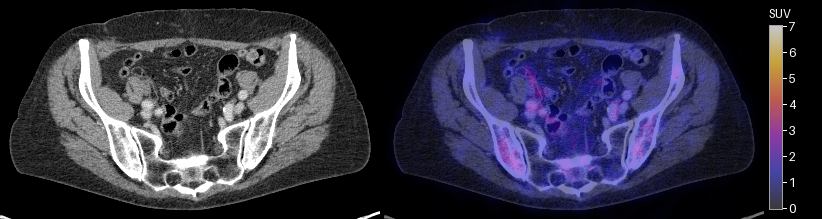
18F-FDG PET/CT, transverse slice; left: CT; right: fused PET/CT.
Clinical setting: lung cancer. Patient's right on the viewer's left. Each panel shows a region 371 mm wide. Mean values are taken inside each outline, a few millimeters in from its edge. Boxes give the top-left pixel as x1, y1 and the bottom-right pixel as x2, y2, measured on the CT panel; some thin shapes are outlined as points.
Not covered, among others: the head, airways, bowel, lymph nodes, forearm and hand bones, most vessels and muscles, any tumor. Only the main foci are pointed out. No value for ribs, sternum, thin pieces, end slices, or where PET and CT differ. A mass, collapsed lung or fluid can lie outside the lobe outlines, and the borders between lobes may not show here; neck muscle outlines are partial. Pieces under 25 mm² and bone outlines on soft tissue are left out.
Pelvic level.
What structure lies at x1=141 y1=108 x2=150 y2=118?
Right iliac vein.
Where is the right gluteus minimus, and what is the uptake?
Outline 73,53 78,56 76,86 93,115 76,103 68,89 65,65; SUVmean 0.7.
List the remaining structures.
Left gluteus minimus: outline 299,45 306,45 314,53 309,89 295,106 284,110 301,83; SUVmean 0.7
Right gluteus medius: outline 54,65 60,65 67,97 103,131 106,149 62,126 51,114 48,75; SUVmean 0.7
Right iliac artery: x1=142 y1=99 x2=152 y2=107
Right iliopsoas: x1=91 y1=64 x2=144 y2=120; SUVmean 0.9
Right gluteus maximus: outline 62,135 80,139 119,173 146,188 149,194 128,191 74,160 62,147; SUVmean 0.6
Sacrum: x1=133 y1=122 x2=247 y2=197; SUVmean 1.1
Left iliac vein: x1=233 y1=101 x2=244 y2=114
Left ilium: outline 290,35 295,35 300,83 278,111 269,147 250,169 242,161 247,121 267,110 282,94 290,64; SUVmean 1.8
Left iliopsoas: x1=238 y1=42 x2=289 y2=110; SUVmean 0.8
Left gluteus medius: outline 315,53 324,58 332,71 329,109 320,120 307,124 283,140 276,140 276,130 285,116 310,94 315,84; SUVmean 0.8
Left iliac artery: x1=238 y1=90 x2=246 y2=98
Right ilium: outline 81,39 89,42 90,87 96,101 108,115 132,128 130,137 137,145 140,177 130,177 114,161 104,122 81,94; SUVmean 1.9
Right deep back muscles: x1=164 y1=188 x2=181 y2=195
Left gluteus maximus: outline 316,127 326,130 326,138 320,146 274,174 251,183 250,179 284,145; SUVmean 0.6